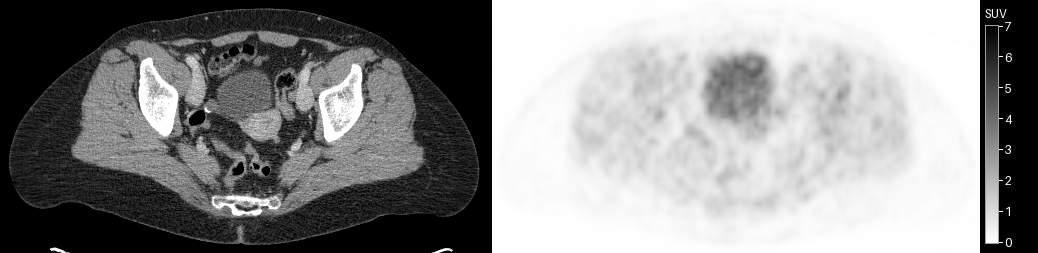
PET/CT with FDG, axial slice; left: CT; right: PET, darker meaning more uptake.
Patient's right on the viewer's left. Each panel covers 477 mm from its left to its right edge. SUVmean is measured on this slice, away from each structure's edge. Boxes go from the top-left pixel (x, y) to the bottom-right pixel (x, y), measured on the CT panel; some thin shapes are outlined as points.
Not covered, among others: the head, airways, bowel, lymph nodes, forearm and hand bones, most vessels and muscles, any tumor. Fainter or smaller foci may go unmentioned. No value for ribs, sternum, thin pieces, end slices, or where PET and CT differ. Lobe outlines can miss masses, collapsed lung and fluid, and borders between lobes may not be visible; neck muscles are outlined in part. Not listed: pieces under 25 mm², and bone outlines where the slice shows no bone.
Pelvic level.
| Structure | Location | Uptake |
|---|---|---|
| bladder | (218, 73) to (268, 115) | SUV up to 4.5 here |
| left external iliac artery | (299, 65) to (310, 81) | - |
| right external iliac artery | (186, 55) to (197, 68) | - |
| left external iliac vein | (296, 82) to (312, 110) | mean SUV 1.1 |
| right external iliac vein | (187, 69) to (204, 105) | mean SUV 1.0 |
| left gluteus maximus | outline (408, 134) (420, 154) (418, 162) (409, 170) (342, 185) (298, 208) (288, 205) (288, 197) (297, 183) (320, 165) (334, 158) (363, 154) | mean SUV 0.9 |
| right gluteus maximus | outline (87, 125) (183, 163) (206, 192) (210, 207) (197, 207) (178, 191) (146, 174) (102, 164) (85, 156) (80, 150) (80, 137) | mean SUV 0.9 |
| left gluteus medius | (345, 72) to (410, 150) | mean SUV 1.1 |
| right gluteus medius | (83, 65) to (130, 133) | mean SUV 1.0 |
| left gluteus minimus | (351, 71) to (381, 134) | mean SUV 1.2 |
| right gluteus minimus | (114, 63) to (147, 125) | mean SUV 0.9 |
| left iliopsoas muscle | (310, 49) to (367, 90) | mean SUV 1.1 |
| right iliopsoas muscle | (136, 45) to (189, 90) | mean SUV 1.2 |
| left iliac bone and acetabulum | (319, 65) to (363, 140) | mean SUV 1.7 |
| right iliac bone | (139, 58) to (178, 136) | mean SUV 1.4 |
| sacrum | (211, 195) to (279, 214) | mean SUV 1.1 |
On PET there is increased uptake at (229, 79) to (240, 87) and (242, 64) to (269, 77), in or next to the bladder (highest among them: SUV up to 4.5 here).